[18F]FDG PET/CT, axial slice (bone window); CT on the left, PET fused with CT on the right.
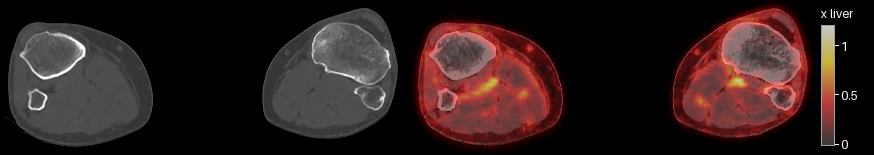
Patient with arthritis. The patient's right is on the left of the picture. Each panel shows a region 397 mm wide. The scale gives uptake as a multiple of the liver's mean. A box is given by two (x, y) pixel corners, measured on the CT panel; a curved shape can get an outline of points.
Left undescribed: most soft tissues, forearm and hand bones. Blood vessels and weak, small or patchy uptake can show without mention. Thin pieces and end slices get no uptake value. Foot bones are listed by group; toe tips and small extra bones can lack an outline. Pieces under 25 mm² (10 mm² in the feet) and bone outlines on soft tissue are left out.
At or near the knees.
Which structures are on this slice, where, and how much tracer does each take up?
[{"structure": "left fibula", "location": "(354, 85)-(385, 109)", "uptake": "mean uptake 0.2 times the liver's"}, {"structure": "right fibula", "location": "(27, 88)-(46, 110)", "uptake": "mean uptake 0.2 times the liver's"}, {"structure": "left tibia", "location": "(311, 22)-(390, 84)", "uptake": "mean uptake 0.1 times the liver's"}, {"structure": "right tibia", "location": "(19, 31)-(86, 79)", "uptake": "mean uptake 0.1 times the liver's"}]